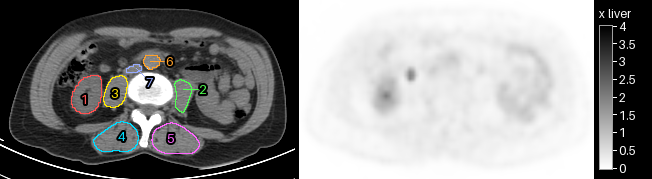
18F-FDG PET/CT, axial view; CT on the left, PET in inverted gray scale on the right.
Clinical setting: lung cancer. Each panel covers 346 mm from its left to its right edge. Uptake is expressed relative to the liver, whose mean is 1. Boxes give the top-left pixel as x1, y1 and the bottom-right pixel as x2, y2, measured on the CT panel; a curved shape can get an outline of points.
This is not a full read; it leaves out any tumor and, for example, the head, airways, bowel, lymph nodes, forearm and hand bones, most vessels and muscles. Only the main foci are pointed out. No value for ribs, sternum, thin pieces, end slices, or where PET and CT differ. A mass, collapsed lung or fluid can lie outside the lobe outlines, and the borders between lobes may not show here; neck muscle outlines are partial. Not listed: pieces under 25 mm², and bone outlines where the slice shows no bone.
Abdomen.
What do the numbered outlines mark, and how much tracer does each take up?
1: right kidney, mean uptake 1.2 times the liver's
2: left psoas, mean uptake 0.2 times the liver's
3: right psoas, mean uptake 0.3 times the liver's
4: right deep back muscles, mean uptake 0.3 times the liver's
5: left deep back muscles, mean uptake 0.3 times the liver's
6: aorta
7: inferior vena cava
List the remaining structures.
Vertebrae (parts of two levels): x1=128 y1=73 x2=171 y2=104 and x1=131 y1=110 x2=138 y2=116 and x1=133 y1=114 x2=160 y2=146